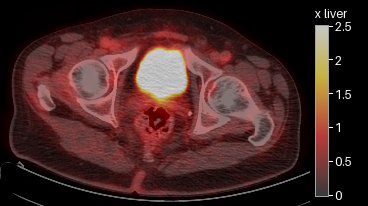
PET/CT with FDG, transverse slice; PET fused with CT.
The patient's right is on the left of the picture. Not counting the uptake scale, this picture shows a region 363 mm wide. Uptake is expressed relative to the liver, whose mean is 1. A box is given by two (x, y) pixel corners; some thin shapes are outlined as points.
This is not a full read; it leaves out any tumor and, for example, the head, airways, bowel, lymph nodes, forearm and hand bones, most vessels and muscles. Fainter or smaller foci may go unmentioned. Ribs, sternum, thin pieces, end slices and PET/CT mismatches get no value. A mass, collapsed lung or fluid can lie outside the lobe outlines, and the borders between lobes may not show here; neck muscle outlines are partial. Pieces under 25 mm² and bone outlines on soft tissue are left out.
Pelvis.
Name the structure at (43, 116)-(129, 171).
Right gluteus maximus, mean uptake 0.4 times the liver's.
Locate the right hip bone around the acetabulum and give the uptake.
Outline (134, 49) (137, 51) (133, 60) (116, 79) (113, 101) (116, 123) (112, 125) (87, 112) (77, 100) (97, 95) (104, 89) (106, 71) (101, 57) (123, 54); mean uptake 0.5 times the liver's.
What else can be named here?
Right femur: (68, 59)-(108, 99) and (38, 84)-(53, 109); mean uptake 0.2 times the liver's
Left gluteus maximus: (165, 144)-(256, 175); mean uptake 0.3 times the liver's
Urinary bladder: (136, 48)-(185, 94); peak over 2.5 x liver, where the scale ends
Left hip bone around the acetabulum: outline (187, 49) (221, 71) (217, 79) (207, 84) (207, 96) (228, 120) (201, 134) (193, 133) (198, 118) (201, 81) (188, 67); mean uptake 0.4 times the liver's
Right iliopsoas: (68, 40)-(93, 54); mean uptake 0.4 times the liver's
Left femoral vein: (210, 52)-(220, 61)
Left femur: (208, 76)-(273, 145); mean uptake 0.2 times the liver's
Right gluteus medius: (22, 65)-(40, 103); mean uptake 0.4 times the liver's
Right femoral vein: (109, 40)-(119, 51)
Right femoral artery: (100, 38)-(108, 47)
Left femoral artery: (221, 51)-(230, 61)
Left iliopsoas: (232, 62)-(257, 92); mean uptake 0.3 times the liver's